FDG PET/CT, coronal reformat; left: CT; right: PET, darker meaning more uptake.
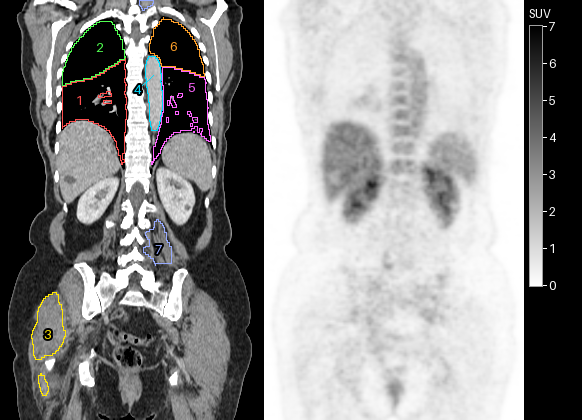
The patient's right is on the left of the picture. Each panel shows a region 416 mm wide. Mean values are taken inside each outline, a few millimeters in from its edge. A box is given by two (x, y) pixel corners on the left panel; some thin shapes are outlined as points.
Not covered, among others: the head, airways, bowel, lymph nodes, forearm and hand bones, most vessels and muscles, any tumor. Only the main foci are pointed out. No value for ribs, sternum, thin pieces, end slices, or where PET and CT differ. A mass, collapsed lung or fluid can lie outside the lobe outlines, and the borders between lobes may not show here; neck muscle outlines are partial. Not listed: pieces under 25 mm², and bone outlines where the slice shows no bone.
The plane lies in the back part of the trunk.
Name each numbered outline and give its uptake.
1: right lower lobe, SUVmean 0.8
2: right upper lobe, SUVmean 0.6
3: right gluteus maximus, SUVmean 0.6
4: aorta, SUVmean 2.3
5: left lower lobe, SUVmean 0.7
6: left upper lobe, SUVmean 0.6
7: left deep back muscles, SUVmean 0.8
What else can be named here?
Left kidney: (156, 167)-(194, 224); SUVmean 3.5
Right kidney: (76, 176)-(117, 224); SUVmean 3.8
Liver: (57, 122)-(119, 201); SUVmean 3.1
Spleen: (162, 133)-(211, 190); SUVmean 2.3
Right deep back muscles: (106, 244)-(124, 256) and (109, 0)-(127, 12)
Left gluteus maximus: (182, 291)-(227, 419); SUVmean 0.6
Left gluteus medius: (182, 276)-(196, 305); SUVmean 0.5
Right gluteus medius: (59, 268)-(83, 320); SUVmean 0.6
Right psoas: (118, 189)-(122, 200)
Left ilium: (163, 268)-(186, 320); SUVmean 1.4
Left ischium: (170, 371)-(176, 385)
Right ilium: (74, 262)-(100, 318); SUVmean 1.2
Right ischium: (79, 360)-(93, 385); SUVmean 1.1
Right hip bone: (90, 351)-(92, 357)
Sacrum: (120, 277)-(166, 314) and (95, 272)-(127, 310); SUVmean 1.4
Right clavicle: (55, 0)-(74, 8); SUVmean 0.8
Right femur: (45, 358)-(53, 368)
Left scapula: outline (217, 0) (223, 0) (226, 6) (212, 28) (216, 49) (217, 91) (214, 41) (209, 26) (200, 20) (206, 19) (207, 21) (211, 18) (217, 6); SUVmean 0.7
Right scapula: outline (55, 19) (65, 21) (59, 28) (53, 43) (50, 64) (51, 95) (48, 106) (46, 104) (46, 66) (52, 44) (51, 24) and (34, 0)-(53, 5); SUVmean 1.0
Vertebrae (parts of 18 levels): (130, 0)-(134, 5) and (128, 6)-(139, 14) and outline (150, 7) (154, 7) (152, 14) (150, 16) (145, 17) (144, 23) (139, 23) (139, 21) (135, 17) (137, 15) (145, 17) and (114, 9)-(132, 25) and (125, 24)-(130, 33) and (140, 24)-(147, 31) and (127, 39)-(144, 51) and (126, 52)-(143, 66) and (126, 67)-(141, 80) and (127, 81)-(142, 93) and (127, 94)-(143, 106) and (127, 107)-(146, 121) and (125, 124)-(148, 138) and (125, 139)-(150, 155) and (125, 157)-(150, 175) and (125, 178)-(134, 190) and (139, 178)-(148, 192) and (121, 199)-(132, 226) and (139, 201)-(155, 228) and (121, 216)-(126, 228) and (145, 219)-(149, 226) and (106, 221)-(113, 226) and (123, 227)-(142, 245) and (120, 240)-(122, 245) and (121, 247)-(141, 263) and (118, 257)-(119, 263) and (120, 264)-(150, 278); SUVmean 2.3
Right ribs: outline (110, 9) (113, 13) (113, 16) (111, 14) (110, 16) (104, 16) (103, 18) (99, 18) (98, 20) (93, 21) (80, 33) (82, 26) (86, 22) (96, 19) (105, 11) (109, 11) and (116, 24)-(121, 29) and (124, 36)-(127, 44) and (66, 43)-(72, 50) and (62, 54)-(66, 61) and (57, 69)-(61, 78) and (57, 86)-(61, 96) and (57, 103)-(61, 113) and (56, 122)-(59, 132) and (55, 142)-(58, 153) and (55, 171)-(56, 181) and (63, 202)-(66, 211)
Left ribs: (162, 7)-(183, 20) and (150, 21)-(156, 25) and (191, 28)-(197, 36) and (145, 36)-(149, 42) and (198, 43)-(204, 51) and (202, 56)-(207, 65) and (205, 73)-(210, 83) and (208, 92)-(211, 102) and (208, 112)-(211, 125) and (212, 137)-(214, 147) and (212, 167)-(214, 177) and (205, 197)-(208, 205)
On PET there is increased uptake at (162, 169)-(170, 181), (175, 193)-(179, 203) and (181, 178)-(184, 183), in or next to the left kidney (brightest of these: peak SUV 5.4 in this picture). On PET there is increased uptake at (87, 201)-(96, 207) and (101, 180)-(112, 192), in or next to the right kidney (highest among them: peak SUV 6.4 in this picture).